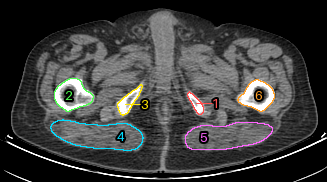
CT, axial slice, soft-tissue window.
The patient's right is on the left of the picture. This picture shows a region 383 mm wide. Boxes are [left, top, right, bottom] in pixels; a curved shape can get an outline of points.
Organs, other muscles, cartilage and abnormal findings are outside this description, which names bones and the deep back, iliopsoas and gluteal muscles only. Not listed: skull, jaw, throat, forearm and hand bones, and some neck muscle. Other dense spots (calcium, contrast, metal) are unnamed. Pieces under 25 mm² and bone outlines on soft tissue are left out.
The slice passes through the pelvis.
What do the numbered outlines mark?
1: left ischium
2: right femur
3: right inferior pubic (ischiopubic) ramus and ischium
4: right gluteus maximus
5: left gluteus maximus
6: left femur